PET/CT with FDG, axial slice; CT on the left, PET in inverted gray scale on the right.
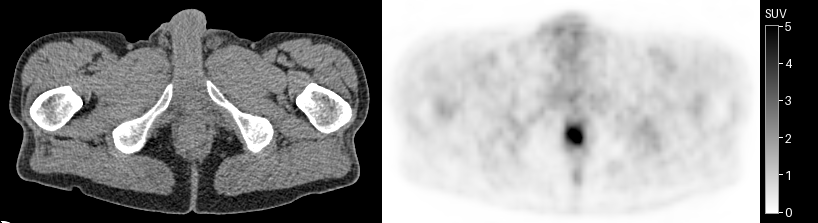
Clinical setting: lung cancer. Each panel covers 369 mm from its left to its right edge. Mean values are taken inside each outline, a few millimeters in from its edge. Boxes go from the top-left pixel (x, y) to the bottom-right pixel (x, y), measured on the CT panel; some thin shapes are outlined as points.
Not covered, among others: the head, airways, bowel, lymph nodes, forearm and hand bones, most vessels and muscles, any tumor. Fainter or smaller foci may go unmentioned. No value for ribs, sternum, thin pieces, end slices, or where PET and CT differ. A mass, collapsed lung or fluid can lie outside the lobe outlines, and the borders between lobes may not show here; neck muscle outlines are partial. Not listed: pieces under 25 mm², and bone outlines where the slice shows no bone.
Pelvic level.
Structures:
Left gluteus maximus: (217, 140) to (345, 195); SUVmean 0.6
Right gluteus maximus: (35, 140) to (171, 192); SUVmean 0.5
Left iliopsoas: (291, 71) to (308, 85)
Right iliopsoas: (78, 79) to (85, 85)
Left inferior pubic (ischiopubic) ramus and ischium: outline (207, 80) (238, 111) (262, 117) (271, 125) (273, 135) (259, 152) (252, 152) (247, 147) (240, 128) (210, 98); SUVmean 1.2
Right inferior pubic (ischiopubic) ramus and ischium: outline (169, 85) (171, 98) (168, 105) (149, 125) (142, 147) (131, 153) (121, 152) (115, 145) (113, 129) (146, 114); SUVmean 1.1
Left femur: (296, 83) to (351, 133); SUVmean 0.8
Right femur: (29, 86) to (82, 131); SUVmean 0.9
There is increased uptake outside the named organs at (184, 127) to (200, 143) (peak above SUV 5, the top of the scale).